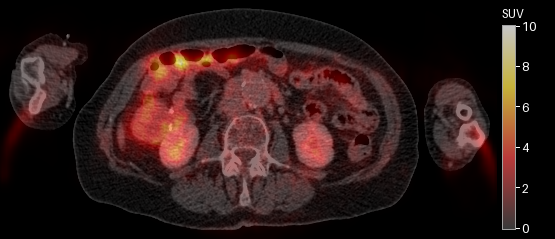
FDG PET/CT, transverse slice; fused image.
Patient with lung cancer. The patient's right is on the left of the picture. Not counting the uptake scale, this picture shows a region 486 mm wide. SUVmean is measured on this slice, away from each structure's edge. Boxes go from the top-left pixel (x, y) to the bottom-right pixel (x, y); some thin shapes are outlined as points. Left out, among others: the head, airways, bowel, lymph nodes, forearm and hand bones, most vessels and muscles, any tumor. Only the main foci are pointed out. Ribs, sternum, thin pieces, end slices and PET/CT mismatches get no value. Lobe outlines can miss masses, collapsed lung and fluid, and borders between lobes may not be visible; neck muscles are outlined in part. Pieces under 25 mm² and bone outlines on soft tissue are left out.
The slice passes through the abdomen.
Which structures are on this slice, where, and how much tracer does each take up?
[{"structure": "left kidney", "location": "(293, 123) to (332, 166)", "uptake": "SUVmean 2.8"}, {"structure": "right kidney", "location": "(159, 123) to (199, 168)", "uptake": "SUVmean 3.7"}, {"structure": "liver", "location": "(116, 124) to (123, 146)"}, {"structure": "aorta", "location": "(241, 78) to (269, 106)", "uptake": "SUVmean 1.3"}, {"structure": "inferior vena cava", "location": "(224, 96) to (245, 114)", "uptake": "SUVmean 1.4"}, {"structure": "left deep back muscles", "location": "(252, 172) to (308, 211)", "uptake": "SUVmean 0.6"}, {"structure": "right deep back muscles", "location": "(176, 172) to (235, 211)", "uptake": "SUVmean 0.4"}, {"structure": "left psoas", "location": "(272, 123) to (289, 158)", "uptake": "SUVmean 0.4"}, {"structure": "right psoas", "location": "(198, 126) to (217, 157)", "uptake": "SUVmean 0.7"}, {"structure": "right humerus", "location": "(21, 57) to (46, 113)", "uptake": "SUVmean 0.6"}, {"structure": "vertebrae (parts of two levels)", "location": "outline (246, 115) (262, 119) (268, 133) (266, 152) (278, 163) (288, 166) (270, 163) (268, 174) (261, 174) (263, 169) (250, 162) (256, 155) (252, 148) (235, 148) (232, 152) (240, 163) (230, 163) (226, 174) (219, 160) (203, 162) (203, 159) (214, 158) (224, 151) (227, 127) (233, 119) and (227, 164) to (237, 175) and (250, 164) to (260, 175) and (240, 181) to (249, 205)", "uptake": "SUVmean 1.3"}]
On PET there is increased uptake at (151, 115) to (184, 160), in or next to the right kidney (peak SUV 5.6 in this picture).
There is also increased uptake at (172, 53) to (213, 71), (150, 56) to (168, 81), (141, 94) to (153, 120) and (227, 54) to (236, 63) (highest among them: peak SUV 8.7 in this picture), outside the named organs.